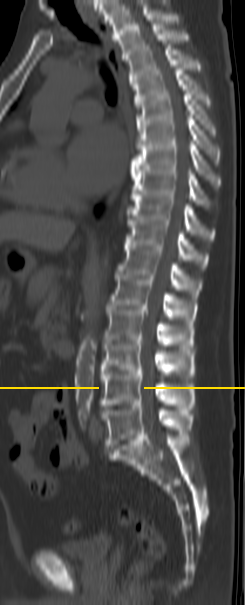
Sagittal CT along the spine; the yellow line, broken over the vertebra, marks the level of the next picture.
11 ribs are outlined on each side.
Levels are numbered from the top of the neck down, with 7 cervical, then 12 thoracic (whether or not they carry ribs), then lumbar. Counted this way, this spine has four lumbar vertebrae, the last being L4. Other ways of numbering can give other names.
Level: L3.
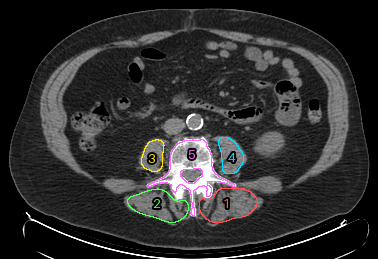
Axial CT, soft-tissue window.
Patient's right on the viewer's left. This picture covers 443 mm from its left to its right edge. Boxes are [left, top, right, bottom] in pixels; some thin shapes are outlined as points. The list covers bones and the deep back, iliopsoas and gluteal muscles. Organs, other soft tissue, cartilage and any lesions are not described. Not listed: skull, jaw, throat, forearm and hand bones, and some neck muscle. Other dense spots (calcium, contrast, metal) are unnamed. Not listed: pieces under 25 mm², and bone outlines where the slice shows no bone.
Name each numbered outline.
1: left deep back muscles
2: right deep back muscles
3: right psoas
4: left psoas
5: L3 vertebra
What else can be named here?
Part of L2: [198, 187, 205, 196]